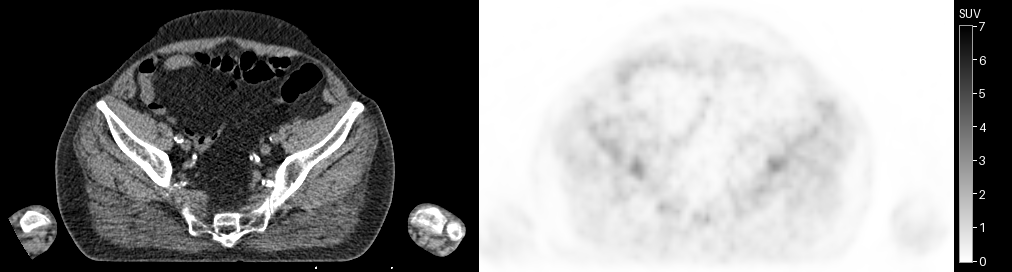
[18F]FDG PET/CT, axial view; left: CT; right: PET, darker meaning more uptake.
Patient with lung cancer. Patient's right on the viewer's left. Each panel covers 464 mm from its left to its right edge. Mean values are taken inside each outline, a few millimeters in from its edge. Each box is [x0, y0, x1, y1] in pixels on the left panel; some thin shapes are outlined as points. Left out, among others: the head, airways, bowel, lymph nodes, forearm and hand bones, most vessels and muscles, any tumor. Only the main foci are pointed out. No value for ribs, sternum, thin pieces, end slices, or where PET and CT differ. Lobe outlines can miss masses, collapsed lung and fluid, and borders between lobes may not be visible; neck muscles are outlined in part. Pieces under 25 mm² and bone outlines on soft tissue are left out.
Pelvic level.
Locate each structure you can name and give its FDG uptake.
| Structure | Location | Uptake |
|---|---|---|
| left iliac artery | [269, 134, 278, 142] | - |
| right iliac artery | [174, 134, 182, 142] | - |
| left iliac vein | [260, 143, 272, 154] | - |
| right iliac vein | [182, 140, 190, 150] | - |
| left gluteus maximus | [265, 197, 361, 248] | SUVmean 0.6 |
| right gluteus maximus | [88, 183, 190, 248] | SUVmean 0.6 |
| left gluteus medius | outline 366,132 372,132 373,148 369,164 362,173 332,201 302,204 300,198 317,178 347,157 | SUVmean 1.0 |
| right gluteus medius | outline 82,125 90,128 96,147 147,189 150,197 134,196 119,188 106,187 88,173 79,151 | SUVmean 0.9 |
| left gluteus minimus | outline 357,115 362,115 365,123 358,142 329,167 311,174 311,169 322,158 342,144 | SUVmean 1.1 |
| right gluteus minimus | outline 94,114 101,115 111,139 135,161 145,177 132,173 100,144 92,130 91,117 | SUVmean 0.8 |
| left iliopsoas | [279, 103, 341, 151] | SUVmean 0.8 |
| right iliopsoas | [111, 101, 170, 148] | SUVmean 0.9 |
| left ilium | outline 353,101 361,103 362,110 353,118 341,144 310,168 290,196 271,208 269,200 274,190 273,183 285,158 329,134 346,116 | SUVmean 1.6 |
| right ilium | outline 102,100 137,137 167,155 170,163 168,187 157,184 117,144 105,114 97,107 | SUVmean 1.6 |
| sacrum | outline 266,198 270,202 268,210 272,209 272,213 268,215 264,230 246,231 230,247 214,239 208,231 189,233 183,213 186,208 197,222 208,228 214,224 217,214 228,212 239,214 238,222 245,226 253,221 254,211 262,207 | SUVmean 0.9 |